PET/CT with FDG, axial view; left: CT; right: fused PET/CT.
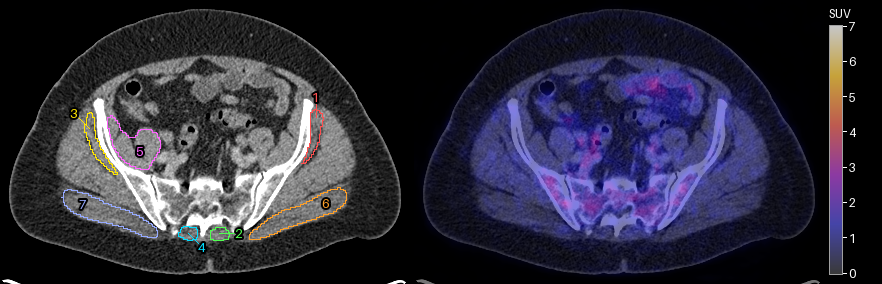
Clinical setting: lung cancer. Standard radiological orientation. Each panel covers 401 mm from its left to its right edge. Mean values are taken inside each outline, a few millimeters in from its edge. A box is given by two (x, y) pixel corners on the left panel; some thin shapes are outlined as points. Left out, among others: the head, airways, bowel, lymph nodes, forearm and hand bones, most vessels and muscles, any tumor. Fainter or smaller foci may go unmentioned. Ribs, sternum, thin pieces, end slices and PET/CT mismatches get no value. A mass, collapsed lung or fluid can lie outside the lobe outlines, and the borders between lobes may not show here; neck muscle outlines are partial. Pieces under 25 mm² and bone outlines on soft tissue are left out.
Pelvis.
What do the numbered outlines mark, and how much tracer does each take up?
1: left gluteus minimus, SUVmean 1.0
2: left deep back muscles
3: right gluteus minimus, SUVmean 0.9
4: right deep back muscles, SUVmean 0.8
5: right iliopsoas, SUVmean 0.9
6: left gluteus maximus, SUVmean 0.6
7: right gluteus maximus, SUVmean 0.7
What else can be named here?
Left iliac artery: (247, 153)-(256, 162)
Right iliac artery: (157, 152)-(166, 162)
Left iliac vein: (233, 155)-(251, 166)
Right iliac vein: (166, 153)-(176, 163)
Left gluteus medius: outline (327, 117) (336, 120) (342, 129) (351, 155) (349, 168) (342, 176) (320, 188) (283, 205) (273, 206) (278, 193) (320, 148); SUVmean 0.9
Right gluteus medius: outline (73, 123) (82, 124) (83, 139) (92, 159) (131, 193) (134, 198) (132, 205) (124, 205) (95, 189) (76, 185) (61, 172) (58, 152) (67, 129); SUVmean 0.9
Left iliopsoas: (247, 103)-(303, 166); SUVmean 0.9
Left ilium: outline (305, 99) (312, 102) (309, 148) (287, 175) (263, 216) (245, 228) (253, 213) (262, 174) (286, 162) (299, 144); SUVmean 1.6
Right ilium: outline (96, 99) (103, 100) (107, 136) (118, 158) (136, 171) (149, 175) (164, 228) (156, 227) (148, 219) (121, 172) (102, 150) (93, 107); SUVmean 1.8
Sacrum: (153, 175)-(260, 236); SUVmean 1.8